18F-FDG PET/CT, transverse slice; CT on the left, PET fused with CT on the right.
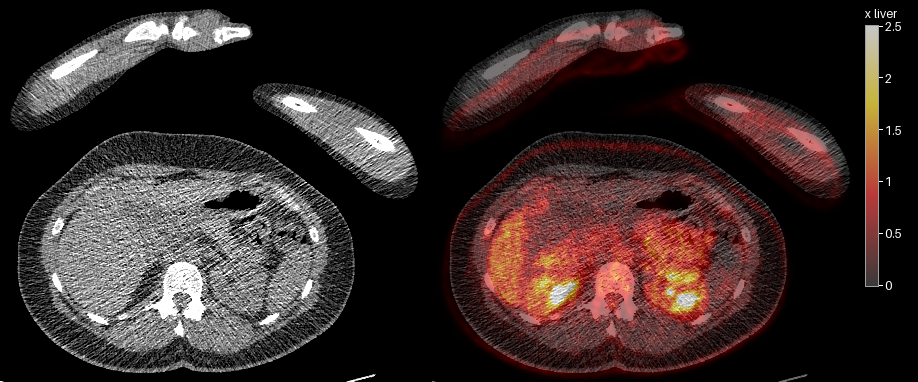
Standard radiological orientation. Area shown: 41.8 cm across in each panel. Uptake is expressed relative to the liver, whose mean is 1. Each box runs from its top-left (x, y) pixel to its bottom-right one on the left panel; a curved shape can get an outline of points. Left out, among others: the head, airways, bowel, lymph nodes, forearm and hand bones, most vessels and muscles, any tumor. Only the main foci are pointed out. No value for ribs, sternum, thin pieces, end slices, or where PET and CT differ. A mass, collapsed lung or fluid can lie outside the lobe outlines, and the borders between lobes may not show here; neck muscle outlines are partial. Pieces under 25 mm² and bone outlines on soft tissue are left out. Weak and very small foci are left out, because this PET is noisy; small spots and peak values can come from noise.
The slice passes through the abdomen.
Left adrenal gland: (209, 253) to (217, 260). Right adrenal gland at (147, 261) to (154, 267). Gallbladder: (124, 205) to (138, 218). Left kidney, (209, 262) to (264, 314), mean uptake 1.4 times the liver's. The liver is at (57, 179) to (234, 315), mean uptake on this slice 0.8 times the whole liver's mean outside the foci. Pancreas (158, 212) to (229, 244): mean uptake 0.7 times the liver's. The spleen is at (264, 244) to (310, 314). Stomach, (190, 189) to (266, 218), mean uptake 0.2 times the liver's. Aorta (181, 244) to (200, 260): mean uptake 0.9 times the liver's. The inferior vena cava is at (149, 238) to (169, 257), mean uptake 0.8 times the liver's. Left deep back muscles, (188, 314) to (249, 352), mean uptake 0.3 times the liver's. Right deep back muscles (114, 314) to (173, 347): mean uptake 0.3 times the liver's. Right psoas at (154, 288) to (158, 295). Vertebrae (parts of two levels) (151, 262) to (204, 319) and (168, 309) to (176, 315) and (184, 310) to (193, 318) and (176, 324) to (182, 335): mean uptake 1.0 times the liver's. Right ribs at (53, 219) to (63, 233) and (53, 274) to (61, 289) and (88, 314) to (107, 323). Left ribs: (310, 228) to (317, 241) and (302, 279) to (311, 297) and (260, 314) to (277, 323).
Increased uptake in or close to the left kidney lies at (235, 289) to (241, 294), (236, 274) to (244, 279) and (243, 293) to (267, 307); brightest of these: peak over 2.5 x liver, where the scale ends.
There is a focus of increased uptake over the liver (peak over 2.5 x liver, where the scale ends), at (118, 282) to (143, 304). A focus of increased uptake lies over the liver, at (108, 279) to (114, 287); peak uptake 2.2 times the liver's mean.